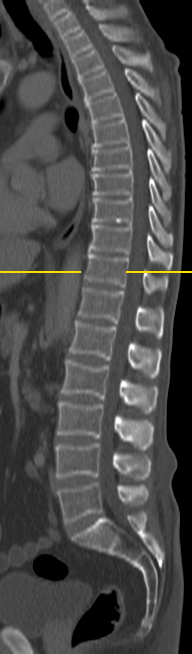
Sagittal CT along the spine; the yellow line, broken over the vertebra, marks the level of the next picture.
The slice is at T11.
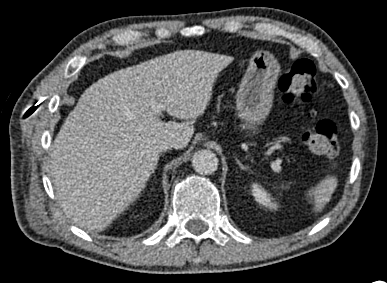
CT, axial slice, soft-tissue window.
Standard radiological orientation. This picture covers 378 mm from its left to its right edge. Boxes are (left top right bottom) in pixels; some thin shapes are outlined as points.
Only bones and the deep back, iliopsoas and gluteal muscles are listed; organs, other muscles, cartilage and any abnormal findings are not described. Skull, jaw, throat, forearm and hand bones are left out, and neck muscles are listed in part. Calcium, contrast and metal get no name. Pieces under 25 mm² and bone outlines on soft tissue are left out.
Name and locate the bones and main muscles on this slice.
On this slice:
T11: (167 176 227 246)
Left rib 7: (336 73 347 87)
Left rib 8: (350 113 358 129)
Left rib 9: (350 159 358 183)
Left rib 10: (308 219 327 235)
Left rib 11: (221 217 249 242)
Right rib 6: (65 57 84 76)
Right rib 7: (48 96 58 112)
Right rib 8: (42 133 49 149)
Right rib 9: (44 177 53 198)
Right rib 10: (71 227 90 241)
Right rib 11: (143 219 173 244)
Left paraspinal muscles: (202 242 272 263)
Right paraspinal muscles: (124 242 192 263)